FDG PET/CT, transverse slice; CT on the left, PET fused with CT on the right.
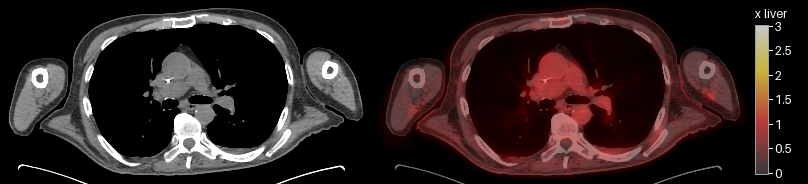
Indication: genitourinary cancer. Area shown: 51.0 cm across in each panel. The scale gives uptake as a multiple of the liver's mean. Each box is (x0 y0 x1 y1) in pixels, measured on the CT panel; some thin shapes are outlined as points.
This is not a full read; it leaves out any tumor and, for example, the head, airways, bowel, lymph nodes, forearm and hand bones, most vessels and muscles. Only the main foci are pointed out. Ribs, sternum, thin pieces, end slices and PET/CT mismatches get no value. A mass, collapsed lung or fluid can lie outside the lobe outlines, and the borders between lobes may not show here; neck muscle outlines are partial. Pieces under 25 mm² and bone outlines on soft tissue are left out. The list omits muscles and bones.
Thoracic level.
The lower lobe of the left lung is at (207 107 280 151), about 0.3 x liver. Lower lobe of the right lung, (95 107 178 156), about 0.2 x liver. Upper lobe of the left lung (183 24 286 108): about 0.1 x liver. Upper lobe of the right lung, (89 30 184 115), about 0.1 x liver. The aorta is at (163 53 189 77) and (195 104 213 123), about 0.9 x liver. Pulmonary artery, (157 66 209 97) and (219 96 233 108), about 1.0 x liver.